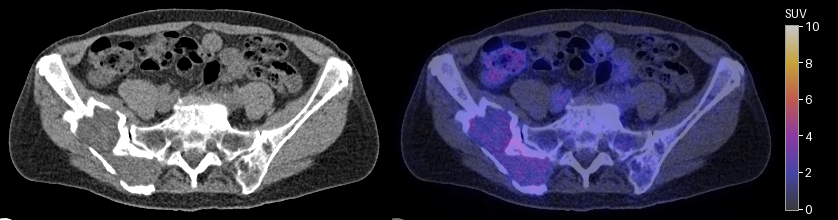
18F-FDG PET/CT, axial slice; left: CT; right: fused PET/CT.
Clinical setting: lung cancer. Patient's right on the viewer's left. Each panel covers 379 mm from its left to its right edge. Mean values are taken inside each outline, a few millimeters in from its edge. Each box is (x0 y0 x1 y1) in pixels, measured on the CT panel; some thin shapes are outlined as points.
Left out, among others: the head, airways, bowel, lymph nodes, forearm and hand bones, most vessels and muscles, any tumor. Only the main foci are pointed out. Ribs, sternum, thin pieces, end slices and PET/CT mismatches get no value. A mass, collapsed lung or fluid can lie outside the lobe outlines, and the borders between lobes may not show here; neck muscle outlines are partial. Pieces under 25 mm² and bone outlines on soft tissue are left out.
Pelvic level.
[{"structure": "left iliac artery", "location": "(223 93 240 107)"}, {"structure": "right iliac artery", "location": "(158 84 169 98)"}, {"structure": "left iliac vein", "location": "(204 93 236 110)"}, {"structure": "right iliac vein", "location": "(157 96 171 112)"}, {"structure": "left deep back muscles", "location": "(200 170 233 193)", "uptake": "SUVmean about 0.9"}, {"structure": "right deep back muscles", "location": "(158 168 188 192)", "uptake": "SUVmean about 0.9"}, {"structure": "left gluteus maximus", "location": "(267 161 311 181)", "uptake": "SUVmean about 0.8"}, {"structure": "right gluteus maximus", "location": "outline 69,156 77,156 96,165 105,174 106,180 95,177 70,163 67,158", "uptake": "SUVmean about 0.8"}, {"structure": "left gluteus medius", "location": "(275 91 346 166)", "uptake": "SUVmean about 0.7"}, {"structure": "right gluteus medius", "location": "(37 87 79 152)", "uptake": "SUVmean about 0.8"}, {"structure": "left psoas", "location": "(238 82 273 116)", "uptake": "SUVmean about 1.0"}, {"structure": "left iliacus", "location": "outline 312,87 310,98 296,115 277,126 266,126 267,117", "uptake": "SUVmean about 0.9"}, {"structure": "right iliopsoas", "location": "(73 79 157 118)", "uptake": "SUVmean about 1.0"}, {"structure": "left ilium", "location": "outline 331,56 350,65 345,86 306,117 271,158 259,186 243,193 237,180 240,159 254,150 264,130 283,127 306,106 320,81 327,57", "uptake": "SUVmean about 1.6"}, {"structure": "right ilium", "location": "outline 53,53 60,54 63,67 81,101 94,99 125,117 129,143 145,151 148,158 145,164 149,171 148,181 154,188 151,192 124,189 117,174 107,170 86,146 80,130 72,130 64,116 72,107 37,66 41,57", "uptake": "SUVmean about 2.1"}, {"structure": "sacrum", "location": "(130 104 259 186)", "uptake": "SUVmean about 1.8"}]